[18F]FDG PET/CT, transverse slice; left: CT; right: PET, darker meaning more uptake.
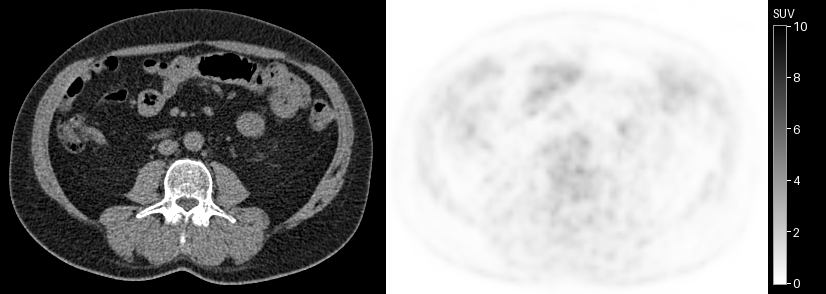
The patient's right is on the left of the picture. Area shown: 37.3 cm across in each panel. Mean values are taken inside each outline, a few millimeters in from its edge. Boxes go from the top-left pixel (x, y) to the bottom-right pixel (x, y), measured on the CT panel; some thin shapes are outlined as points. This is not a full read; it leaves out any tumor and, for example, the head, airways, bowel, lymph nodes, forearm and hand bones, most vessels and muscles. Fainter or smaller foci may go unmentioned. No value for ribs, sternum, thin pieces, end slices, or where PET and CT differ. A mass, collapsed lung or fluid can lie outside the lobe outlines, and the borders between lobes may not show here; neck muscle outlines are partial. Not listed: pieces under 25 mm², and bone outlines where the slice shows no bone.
Abdomen.
The aorta is at (183, 131) to (203, 150), mean SUV 2.0. IVC, (158, 139) to (177, 153), mean SUV 1.7. The left paraspinal muscles are at (191, 219) to (260, 263), mean SUV 0.7. Right paraspinal muscles (111, 217) to (179, 261): mean SUV 0.7. Left psoas muscle (214, 164) to (243, 206): mean SUV 1.0. The right psoas muscle is at (132, 162) to (162, 203), mean SUV 0.8. The vertebrae (parts of two levels) are at (137, 160) to (234, 224) and (194, 216) to (199, 223), mean SUV 1.9.